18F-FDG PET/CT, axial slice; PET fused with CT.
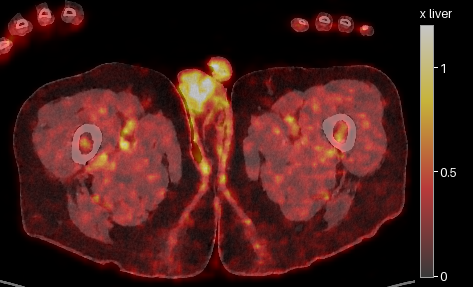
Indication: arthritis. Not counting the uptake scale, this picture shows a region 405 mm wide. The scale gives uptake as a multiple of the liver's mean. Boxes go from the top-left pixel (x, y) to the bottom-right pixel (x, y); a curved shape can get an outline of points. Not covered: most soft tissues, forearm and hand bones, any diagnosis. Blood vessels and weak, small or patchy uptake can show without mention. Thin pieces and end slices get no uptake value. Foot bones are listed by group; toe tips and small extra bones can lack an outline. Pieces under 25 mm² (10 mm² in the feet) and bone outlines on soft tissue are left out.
Thighs.
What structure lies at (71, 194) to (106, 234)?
Right gluteus maximus, mean uptake 0.3 times the liver's.
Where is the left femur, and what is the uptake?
At (323, 112) to (356, 151); mean uptake 0.4 times the liver's.
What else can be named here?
Right femur: (71, 123) to (102, 165); mean uptake 0.3 times the liver's
A focus of increased uptake lies between the thighs, at (180, 72) to (215, 112); peak above 1.2 times the liver's mean, the top of the scale.